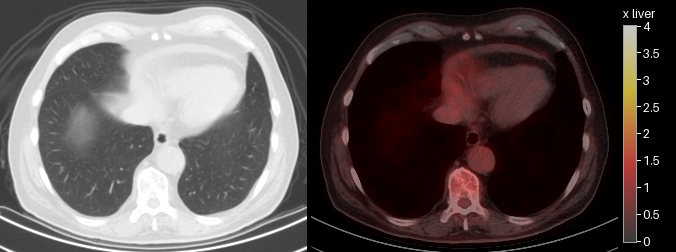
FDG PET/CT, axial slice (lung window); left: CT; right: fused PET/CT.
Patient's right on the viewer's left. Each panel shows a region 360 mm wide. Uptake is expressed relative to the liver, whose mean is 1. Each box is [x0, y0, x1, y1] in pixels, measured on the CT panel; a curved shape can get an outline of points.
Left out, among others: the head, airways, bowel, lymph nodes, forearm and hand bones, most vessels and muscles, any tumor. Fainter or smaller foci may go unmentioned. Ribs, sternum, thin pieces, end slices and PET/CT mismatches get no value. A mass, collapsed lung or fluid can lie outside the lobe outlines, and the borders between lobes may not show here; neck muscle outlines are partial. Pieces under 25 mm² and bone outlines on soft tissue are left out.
The slice passes through the chest.
Left lower lobe, [178, 112, 272, 215], mean uptake 0.1 times the liver's. Right lower lobe, [37, 90, 154, 216], mean uptake 0.2 times the liver's. Right middle lobe, [44, 43, 129, 97], mean uptake 0.1 times the liver's. Left upper lobe, [231, 53, 271, 119], mean uptake 0.1 times the liver's. Myocardium: [178, 69, 241, 128]. Right atrium: [135, 82, 160, 113]. Left ventricle: [199, 76, 233, 111]. Right ventricle [156, 64, 221, 100]: mean uptake 0.5 times the liver's. The aorta is at [156, 145, 184, 173], mean uptake 0.7 times the liver's. The inferior vena cava is at [123, 104, 149, 124], mean uptake 0.7 times the liver's. Left deep back muscles, [158, 216, 197, 232], mean uptake 0.3 times the liver's. Right deep back muscles, [113, 216, 150, 232], mean uptake 0.3 times the liver's. The vertebrae (parts of two levels) are at [130, 168, 177, 222] and [153, 219, 155, 229], mean uptake 1.0 times the liver's. Right ribs at [33, 91, 40, 105] and [32, 129, 36, 145] and [40, 169, 52, 193] and [77, 218, 105, 225]. Left ribs: [272, 99, 279, 116] and [272, 135, 277, 151] and [251, 172, 267, 198] and [196, 217, 220, 224].